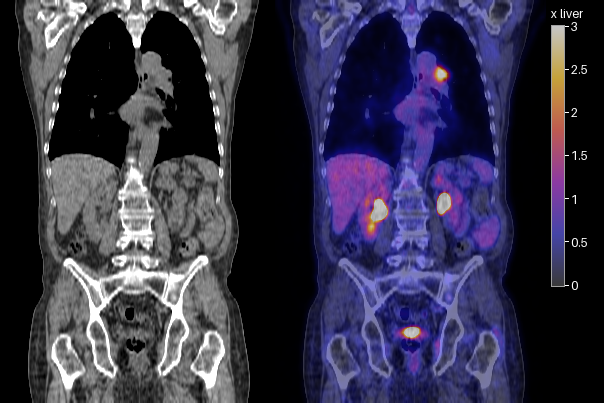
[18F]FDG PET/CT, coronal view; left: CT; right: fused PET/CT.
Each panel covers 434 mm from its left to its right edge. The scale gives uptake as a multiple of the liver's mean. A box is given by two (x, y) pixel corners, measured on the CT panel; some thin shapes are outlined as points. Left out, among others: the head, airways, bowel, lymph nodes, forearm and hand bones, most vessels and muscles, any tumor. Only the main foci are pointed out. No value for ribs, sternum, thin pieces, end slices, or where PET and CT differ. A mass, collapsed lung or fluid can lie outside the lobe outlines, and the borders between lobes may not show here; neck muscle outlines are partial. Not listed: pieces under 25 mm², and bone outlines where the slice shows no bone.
The plane lies in the back part of the trunk.
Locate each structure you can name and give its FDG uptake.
Left kidney (156, 178)-(187, 230): mean uptake 0.9 times the liver's. The right kidney is at (83, 181)-(116, 240), mean uptake 1.4 times the liver's. Liver, (52, 156)-(113, 233), mean uptake on this slice 1.1 times the whole liver's mean. The left lower lobe is at (154, 97)-(219, 165), mean uptake 0.3 times the liver's. Right lower lobe, (49, 72)-(137, 165), mean uptake 0.3 times the liver's. The left upper lobe is at (141, 12)-(213, 118), mean uptake 0.2 times the liver's. The right upper lobe is at (62, 12)-(132, 86), mean uptake 0.2 times the liver's. Pancreas: (183, 178)-(195, 186). Spleen (186, 156)-(217, 180): mean uptake 0.8 times the liver's. Stomach at (160, 162)-(178, 174). Left atrium at (121, 103)-(140, 118). Aorta (139, 128)-(159, 171) and (143, 53)-(160, 74): mean uptake 0.7 times the liver's. Pulmonary artery at (155, 75)-(172, 93). Left gluteus medius (192, 266)-(225, 327): mean uptake 0.3 times the liver's. Right gluteus medius (49, 269)-(77, 340): mean uptake 0.3 times the liver's. The left gluteus minimus is at outline (188, 287) (190, 287) (189, 305) (193, 315) (196, 316) (200, 322) (200, 327) (188, 321) (185, 302) (185, 294). Right gluteus minimus at (80, 294)-(87, 311). The left psoas is at (152, 200)-(169, 255), mean uptake 0.3 times the liver's. Left iliopsoas at (174, 262)-(187, 274). The right psoas is at (100, 203)-(116, 255), mean uptake 0.4 times the liver's. The right iliacus is at (85, 269)-(95, 277). The left hip bone is at outline (198, 256) (206, 256) (208, 261) (206, 265) (203, 265) (192, 275) (184, 287) (181, 297) (181, 311) (188, 328) (186, 340) (181, 344) (177, 365) (174, 365) (170, 371) (167, 371) (161, 377) (157, 366) (160, 365) (165, 352) (166, 334) (172, 315) (171, 306) (163, 302) (166, 296) (168, 278) (169, 275) (185, 275), mean uptake 0.4 times the liver's. Right hip bone outline (64, 259) (72, 259) (85, 275) (88, 275) (93, 281) (99, 281) (104, 305) (99, 309) (98, 315) (107, 334) (111, 361) (116, 366) (114, 377) (108, 377) (107, 374) (99, 371) (94, 365) (92, 344) (89, 343) (86, 336) (86, 328) (90, 318) (89, 297) (78, 278) (72, 274) (69, 268) (63, 265): mean uptake 0.4 times the liver's. The sacrum is at (100, 272)-(167, 302), mean uptake 0.5 times the liver's. The left clavicle is at (184, 0)-(197, 5). Right clavicle, (57, 0)-(85, 15), mean uptake 0.3 times the liver's. The left femur is at (191, 331)-(224, 390), mean uptake 0.2 times the liver's. The right femur is at (52, 334)-(84, 390), mean uptake 0.2 times the liver's. Left humerus, (213, 0)-(236, 24), mean uptake 0.1 times the liver's. The right humerus is at (38, 6)-(53, 24). Left scapula outline (196, 3) (199, 6) (203, 6) (204, 9) (212, 9) (215, 21) (219, 25) (225, 25) (223, 33) (214, 33) (205, 15) (194, 15) (193, 6): mean uptake 0.3 times the liver's. Right scapula (45, 12)-(77, 49) and (42, 0)-(56, 5): mean uptake 0.3 times the liver's. Vertebrae (parts of 11 levels), (124, 0)-(129, 2) and (142, 0)-(146, 2) and (113, 0)-(129, 8) and (142, 0)-(157, 8) and (138, 12)-(143, 15) and (127, 16)-(145, 30) and (130, 31)-(142, 43) and (134, 44)-(138, 46) and (127, 169)-(138, 174) and (119, 175)-(145, 193) and (119, 194)-(152, 211) and (121, 216)-(152, 233) and (116, 237)-(152, 249) and (112, 256)-(157, 271), mean uptake 0.6 times the liver's. Right ribs: (103, 6)-(110, 11) and (85, 22)-(92, 27) and (64, 56)-(69, 61) and (59, 72)-(65, 77) and (55, 87)-(60, 93) and (52, 103)-(58, 111) and (49, 119)-(52, 130) and (45, 144)-(48, 152) and (47, 169)-(50, 177) and (51, 197)-(54, 205). Left ribs: (156, 3)-(167, 8) and (179, 19)-(187, 24) and (195, 37)-(200, 46) and (201, 56)-(206, 61) and (206, 75)-(210, 80) and (210, 91)-(214, 99) and (213, 106)-(218, 115) and (215, 122)-(219, 133) and (218, 144)-(222, 155) and (219, 169)-(222, 177) and (217, 197)-(219, 202).
Increased uptake in or close to the left kidney lies at (162, 194)-(175, 215); peak over 3 x liver, where the scale ends. Increased uptake in or close to the right kidney lies at (93, 200)-(112, 230); peak over 3 x liver, where the scale ends.
Focal uptake in the chest, left of the midline, next to the left upper lobe and the pulmonary artery, at (160, 66)-(173, 80): peak over 3 x liver, where the scale ends.
There is increased uptake at (127, 328)-(144, 336) (peak over 3 x liver, where the scale ends).